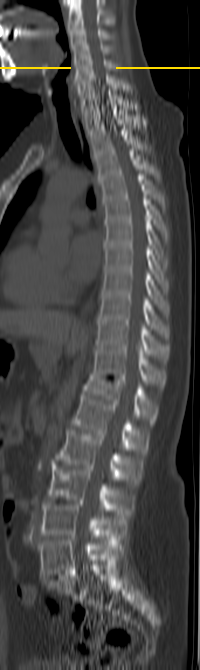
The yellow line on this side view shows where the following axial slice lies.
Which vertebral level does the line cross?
The line runs through the body of C5.
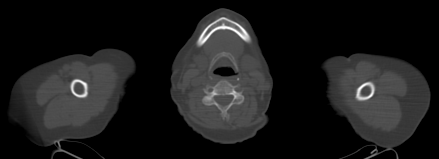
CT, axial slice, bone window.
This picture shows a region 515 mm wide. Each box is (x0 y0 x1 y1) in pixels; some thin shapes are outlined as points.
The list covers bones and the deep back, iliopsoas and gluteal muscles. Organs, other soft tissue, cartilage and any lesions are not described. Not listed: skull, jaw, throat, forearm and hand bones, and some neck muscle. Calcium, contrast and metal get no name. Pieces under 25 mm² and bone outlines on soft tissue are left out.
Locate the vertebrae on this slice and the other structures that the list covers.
| Structure | Location |
|---|---|
| C5 vertebra | (202 80 243 119) |
| left humerus | (356 82 375 100) |
| right humerus | (70 79 87 97) |